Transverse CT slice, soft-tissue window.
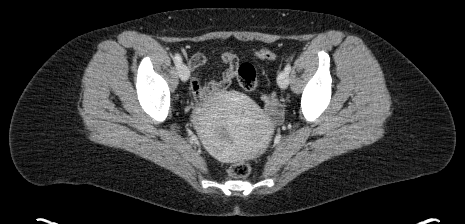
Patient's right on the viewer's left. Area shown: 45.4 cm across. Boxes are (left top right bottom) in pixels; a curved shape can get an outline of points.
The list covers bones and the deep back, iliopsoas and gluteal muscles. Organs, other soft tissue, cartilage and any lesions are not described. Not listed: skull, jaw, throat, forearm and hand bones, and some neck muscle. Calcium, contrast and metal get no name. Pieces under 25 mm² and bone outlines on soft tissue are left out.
The slice passes through the pelvis.
The left iliac bone is at (301 51 331 121). Right iliac bone and acetabulum: (137 57 170 121). The sacrum is at (201 179 273 195). Left gluteus maximus at outline 383,116 382,130 376,138 324,159 293,181 283,182 281,179 284,168 315,140 355,123. The right gluteus maximus is at outline 86,114 170,146 193,166 199,185 192,185 170,168 125,148 92,138 87,133. Left gluteus medius at (320 46 387 131). The right gluteus medius is at (81 56 120 121). Left gluteus minimus: (329 49 350 111). Right gluteus minimus at (112 62 143 115). Left iliopsoas muscle: (291 34 334 88). Right iliopsoas muscle: (134 37 174 84).